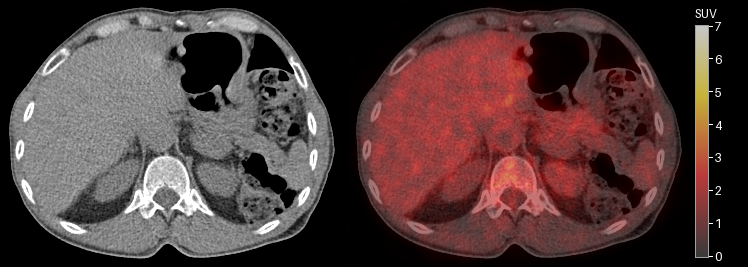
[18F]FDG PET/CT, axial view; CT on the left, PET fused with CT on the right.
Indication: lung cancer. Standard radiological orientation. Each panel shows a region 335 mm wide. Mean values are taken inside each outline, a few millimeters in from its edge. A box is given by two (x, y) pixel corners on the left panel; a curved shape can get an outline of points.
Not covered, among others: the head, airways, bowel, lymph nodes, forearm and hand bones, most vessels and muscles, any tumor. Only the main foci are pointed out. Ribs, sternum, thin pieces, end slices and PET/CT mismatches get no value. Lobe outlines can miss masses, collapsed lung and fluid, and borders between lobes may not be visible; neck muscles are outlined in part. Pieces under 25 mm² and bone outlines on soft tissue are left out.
Lower chest and upper abdomen.
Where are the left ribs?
At (289, 59)-(306, 88) and (309, 114)-(315, 133) and (310, 151)-(316, 168) and (298, 188)-(308, 204) and (189, 189)-(211, 214) and (256, 221)-(277, 232).
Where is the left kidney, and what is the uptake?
At (198, 164)-(234, 194); SUVmean about 2.0.
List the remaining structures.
Inferior vena cava: (129, 124)-(137, 137)
Vertebra: (141, 156)-(194, 218); SUVmean about 2.4
Right adrenal gland: (127, 138)-(134, 154)
Right kidney: (95, 161)-(137, 201); SUVmean about 1.5
Left deep back muscles: (175, 216)-(243, 248); SUVmean about 0.8
Pancreas: (244, 135)-(272, 154); SUVmean about 1.1
Spleen: (281, 141)-(306, 189); SUVmean about 1.3
Stomach: (169, 32)-(256, 158); SUVmean about 0.8
Aorta: (144, 121)-(174, 151); SUVmean about 1.6
Liver: (24, 30)-(186, 214); SUVmean about 1.9
Left upper lobe: (249, 35)-(291, 69); SUVmean about 0.3
Right ribs: (43, 56)-(63, 74) and (24, 103)-(32, 120) and (16, 141)-(23, 157) and (23, 180)-(33, 202) and (126, 190)-(143, 211) and (62, 223)-(85, 232)
Right deep back muscles: (98, 215)-(163, 245); SUVmean about 0.9